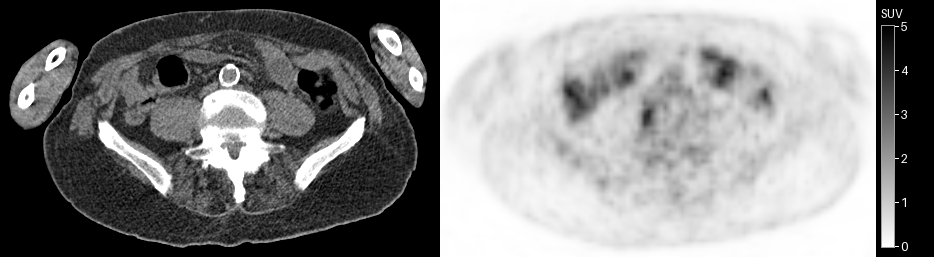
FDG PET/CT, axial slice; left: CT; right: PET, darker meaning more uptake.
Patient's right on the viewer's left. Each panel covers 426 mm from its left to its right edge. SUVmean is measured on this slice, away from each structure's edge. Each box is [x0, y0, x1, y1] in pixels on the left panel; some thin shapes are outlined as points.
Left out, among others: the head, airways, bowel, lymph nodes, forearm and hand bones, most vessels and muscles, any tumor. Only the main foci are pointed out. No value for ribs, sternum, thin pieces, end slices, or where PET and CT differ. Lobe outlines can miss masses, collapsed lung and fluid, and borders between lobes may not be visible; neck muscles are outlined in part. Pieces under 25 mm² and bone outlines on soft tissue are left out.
Level of the iliac crests.
Aorta [219, 64, 237, 83]: SUVmean about 2.0. Left deep back muscles, [247, 172, 291, 213], SUVmean about 0.9. The right deep back muscles are at [175, 168, 231, 216], SUVmean about 0.9. The right gluteus medius is at [112, 155, 146, 183]. Left psoas, [265, 92, 311, 134], SUVmean about 1.0. Right psoas [152, 100, 198, 140]: SUVmean about 0.8. Right iliacus: [132, 141, 152, 154]. Left ilium outline 359,117 365,117 360,139 324,163 303,190 298,188 296,171 306,158 337,141: SUVmean about 1.1. The right ilium is at outline 105,120 128,146 157,161 171,175 168,193 164,196 131,160 99,139 98,123, SUVmean about 1.3. Vertebrae (parts of two levels) [205, 91, 264, 119] and outline 207,126 255,127 260,131 258,136 262,141 283,146 281,150 262,156 261,162 251,170 243,171 241,200 233,196 235,184 223,167 207,163 206,157 185,154 204,140 201,131: SUVmean about 1.7.
Further areas of uptake in the abdomen or pelvis: [127, 88, 134, 95]; peak SUV 4.4 in this picture.